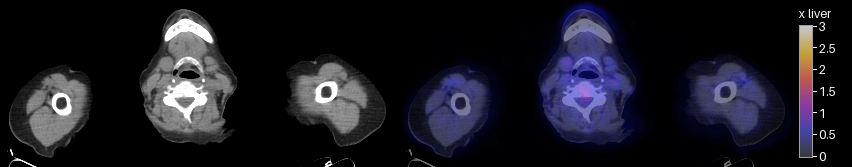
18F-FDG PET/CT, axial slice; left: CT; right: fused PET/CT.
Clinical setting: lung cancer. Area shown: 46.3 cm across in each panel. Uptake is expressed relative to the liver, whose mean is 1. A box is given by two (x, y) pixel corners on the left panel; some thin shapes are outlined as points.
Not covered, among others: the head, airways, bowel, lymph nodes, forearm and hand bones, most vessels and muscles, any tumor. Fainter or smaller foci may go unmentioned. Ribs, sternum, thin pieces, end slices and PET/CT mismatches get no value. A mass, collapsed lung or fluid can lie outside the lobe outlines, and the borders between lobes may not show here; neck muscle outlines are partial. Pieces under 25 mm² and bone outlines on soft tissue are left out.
Level of the middle cervical spine.
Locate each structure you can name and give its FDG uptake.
Left deep back muscles (part) at (195, 116)-(199, 120). Left humerus (316, 81)-(338, 101): mean uptake 0.2 times the liver's. Right humerus, (52, 92)-(70, 114), mean uptake 0.2 times the liver's. Cervical vertebra: (164, 82)-(206, 121).